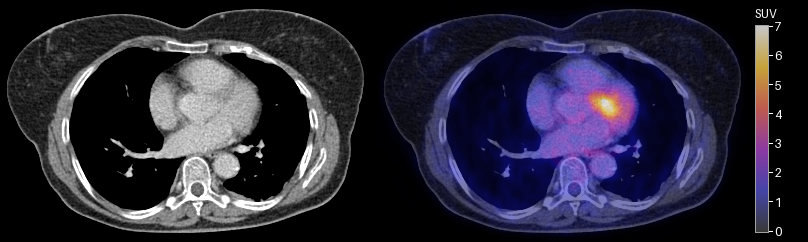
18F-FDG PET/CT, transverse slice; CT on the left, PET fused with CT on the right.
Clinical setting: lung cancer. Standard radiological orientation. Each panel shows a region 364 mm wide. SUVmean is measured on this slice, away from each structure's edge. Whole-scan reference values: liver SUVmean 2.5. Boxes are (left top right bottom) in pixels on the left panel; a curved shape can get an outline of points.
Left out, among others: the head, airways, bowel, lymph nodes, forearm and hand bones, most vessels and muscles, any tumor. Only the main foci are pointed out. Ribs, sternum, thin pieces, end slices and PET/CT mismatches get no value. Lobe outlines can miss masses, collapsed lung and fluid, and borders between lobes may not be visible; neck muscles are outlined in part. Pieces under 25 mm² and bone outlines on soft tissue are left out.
Thoracic level.
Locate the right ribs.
At (71 70 90 95) and (62 119 69 141) and (73 158 95 197) and (124 196 174 217).
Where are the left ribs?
At (248 49 273 61) and (296 81 310 97) and (310 110 317 128) and (299 146 310 178) and outline 220,194 224,194 233,200 247,201 248,203 278,200 267,208 253,209 244,208 231,201 226,202.
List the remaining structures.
Left deep back muscles: (204 203 236 217); SUVmean 1.0
Right middle lobe: (76 49 184 126); SUVmean 0.4, well below the liver
Left upper lobe: (225 53 307 135); SUVmean 0.5, well below the liver
Left scapula: (304 149 325 185)
Right lower lobe: (70 98 176 209); SUVmean 0.6, well below the liver
Right deep back muscles: (162 204 193 220); SUVmean 0.8
Aorta: (177 92 212 118) and (213 153 238 178); SUVmean 1.9, below the liver
Right atrium: (147 75 176 128); SUVmean 1.6, below the liver
Myocardium: (213 79 260 129); SUVmean 3.2, above the liver
Left ventricle: (213 96 244 120)
Left lower lobe: (224 119 307 200); SUVmean 0.6, well below the liver
Sternum: (166 41 208 52)
Left atrium: (170 113 235 152); SUVmean 2.0, below the liver
Vertebrae (parts of two levels): outline 190,158 201,158 206,162 210,191 220,195 226,205 201,198 204,186 200,181 194,181 189,191 196,198 188,198 171,208 173,199 185,189 184,164 and (193 203 201 211); SUVmean 1.6
Right ventricle: (182 59 235 91); SUVmean 1.7, below the liver
Right upper lobe: (153 52 178 58)